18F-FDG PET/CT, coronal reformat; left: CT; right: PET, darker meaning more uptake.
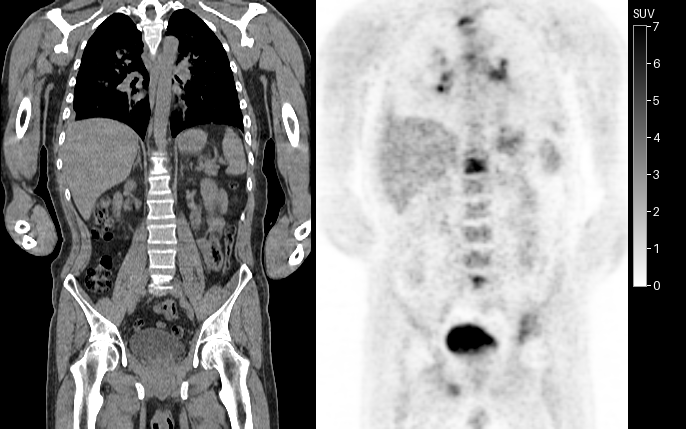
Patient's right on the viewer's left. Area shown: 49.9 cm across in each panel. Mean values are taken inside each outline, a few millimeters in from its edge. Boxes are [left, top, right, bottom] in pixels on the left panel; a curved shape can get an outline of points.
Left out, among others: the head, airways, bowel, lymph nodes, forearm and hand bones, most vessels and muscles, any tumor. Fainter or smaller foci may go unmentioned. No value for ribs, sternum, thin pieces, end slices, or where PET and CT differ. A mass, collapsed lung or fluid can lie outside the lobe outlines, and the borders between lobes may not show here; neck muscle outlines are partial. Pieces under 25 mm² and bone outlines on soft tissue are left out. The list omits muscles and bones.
The plane lies in the middle of the trunk.
[{"structure": "left adrenal gland", "location": "[180, 165, 182, 173]"}, {"structure": "right adrenal gland", "location": "[132, 148, 140, 169]"}, {"structure": "left kidney", "location": "[200, 178, 217, 211]", "uptake": "SUVmean 1.8, similar to the liver"}, {"structure": "right kidney", "location": "[112, 191, 121, 216] and [124, 180, 135, 190]"}, {"structure": "liver", "location": "[62, 118, 138, 220]", "uptake": "SUVmean 2.1"}, {"structure": "left lower lobe", "location": "[171, 77, 243, 136]", "uptake": "SUVmean 1.0, below the liver"}, {"structure": "right lower lobe", "location": "[73, 75, 149, 138] and [141, 71, 148, 89] and [131, 90, 134, 95]", "uptake": "SUVmean 0.8, well below the liver"}, {"structure": "right middle lobe", "location": "outline 94,82 107,83 106,85 96,85 95,87 80,89 79,91 74,93 75,86 93,84"}, {"structure": "left upper lobe", "location": "[166, 9, 238, 108] and [185, 82, 189, 85]", "uptake": "SUVmean 0.6, well below the liver"}, {"structure": "right upper lobe", "location": "[76, 13, 142, 85]", "uptake": "SUVmean 0.7, well below the liver"}, {"structure": "pancreas", "location": "[200, 161, 217, 175]", "uptake": "SUVmean 0.8, well below the liver"}, {"structure": "spleen", "location": "[222, 129, 246, 173]", "uptake": "SUVmean 1.9, similar to the liver"}, {"structure": "stomach", "location": "[177, 129, 206, 153]", "uptake": "SUVmean 3.0, above the liver"}, {"structure": "aorta", "location": "[153, 36, 178, 153]", "uptake": "SUVmean 1.7, below the liver"}, {"structure": "left iliac or femoral artery", "location": "[178, 281, 181, 284]"}, {"structure": "left iliac or femoral vein", "location": "outline 173,279 181,288 185,299 189,302 193,311 191,319 186,314 181,300 174,297 169,291 169,281", "uptake": "SUVmean 1.3, below the liver"}, {"structure": "right iliac or femoral vein", "location": "outline 144,270 148,272 146,282 132,312 129,314 127,307", "uptake": "SUVmean 1.3, below the liver"}]
Focal uptake at the edge of the spine, at [149, 157, 169, 173]: peak above SUV 7, the top of the scale. A focus of increased uptake lies in the right lung field, in or next to the right lower lobe, at [119, 71, 135, 93]; peak above SUV 7, the top of the scale. There is a focus of increased uptake at the edge of the spine (peak SUV 6.3 in this picture), at [143, 17, 155, 27]. A focus of increased uptake lies at the edge of the spine, at [157, 277, 167, 286]; peak SUV 6.3 in this picture. Focal uptake in the chest, left of the midline, next to the left upper lobe and the aorta, at [173, 58, 190, 81]: peak SUV 5.7 in this picture. There is a focus of increased uptake in the chest, near the midline, next to the aorta and the spine (peak SUV 4.7 in this picture), at [147, 51, 160, 70]. At the edge of a vertebra, degenerative change or muscle can take up FDG; infection, inflammation or a tumor can look the same.
There is increased uptake at [130, 324, 179, 353] (peak above SUV 7, the top of the scale).